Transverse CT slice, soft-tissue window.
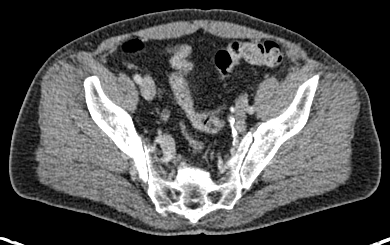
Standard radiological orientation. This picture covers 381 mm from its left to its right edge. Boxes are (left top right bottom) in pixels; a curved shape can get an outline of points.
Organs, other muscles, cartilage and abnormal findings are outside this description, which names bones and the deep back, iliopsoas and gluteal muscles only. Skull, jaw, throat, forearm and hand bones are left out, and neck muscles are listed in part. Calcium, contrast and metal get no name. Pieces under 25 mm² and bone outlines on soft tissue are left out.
Pelvic level.
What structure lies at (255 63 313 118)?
Left iliopsoas.
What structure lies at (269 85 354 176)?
Left gluteus medius.
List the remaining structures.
Left gluteus minimus: outline 321,82 337,85 322,124 308,138 286,144 289,137 308,122 315,91
Right gluteus medius: (41 77 114 164)
Right iliopsoas: (81 57 136 109)
Right gluteus maximus: (40 151 154 221)
Right ilium: outline 92,76 99,80 106,98 130,116 142,145 146,179 141,178 134,159 123,152 90,115 84,80
Left gluteus maximus: outline 335,170 342,171 343,178 330,189 275,204 251,218 240,219 235,215 244,199 272,185
Sacrum: outline 247,134 251,136 251,141 243,154 239,170 237,171 242,187 240,188 240,196 234,202 231,209 220,207 219,209 211,210 210,212 204,213 196,221 191,221 190,218 174,212 173,210 166,210 165,215 158,212 155,203 149,195 149,166 147,165 146,151 144,148 150,150 148,151 148,159 150,160 148,164 151,165 150,169 154,171 154,175 157,179 159,177 164,182 174,182 177,179 180,168 194,168 195,170 208,173 208,178 217,187 231,179 232,170 227,162 237,153 241,140
Right gluteus minimus: outline 67,73 76,74 86,113 113,145 87,135 75,122 67,104
Left ilium: outline 314,76 317,76 317,82 305,124 280,143 250,186 243,187 241,165 251,149 258,126 287,110 298,88